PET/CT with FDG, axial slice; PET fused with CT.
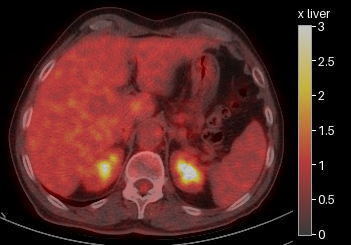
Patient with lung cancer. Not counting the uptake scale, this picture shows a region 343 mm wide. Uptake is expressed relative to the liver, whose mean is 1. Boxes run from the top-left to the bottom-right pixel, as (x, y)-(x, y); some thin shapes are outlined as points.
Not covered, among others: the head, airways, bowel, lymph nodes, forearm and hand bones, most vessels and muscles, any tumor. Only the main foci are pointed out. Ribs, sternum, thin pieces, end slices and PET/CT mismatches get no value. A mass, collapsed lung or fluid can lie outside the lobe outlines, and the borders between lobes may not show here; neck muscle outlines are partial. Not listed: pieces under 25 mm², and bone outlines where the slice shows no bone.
Abdomen.
Left adrenal gland at (172, 134)-(180, 141). The right adrenal gland is at (117, 130)-(129, 142). The left kidney is at (171, 151)-(203, 192), mean uptake 1.8 times the liver's. The right kidney is at (83, 148)-(123, 191), mean uptake 1.7 times the liver's. Liver, (29, 33)-(212, 195), here 1.0 times the whole liver's mean. Right lower lobe at (66, 201)-(85, 205). Spleen (209, 121)-(266, 205): mean uptake 0.8 times the liver's. Stomach, (188, 54)-(219, 122), mean uptake 0.7 times the liver's. Aorta, (136, 123)-(162, 147), mean uptake 0.8 times the liver's. Inferior vena cava: (122, 116)-(135, 129). Portal and splenic vein at (122, 87)-(133, 94). Left deep back muscles (146, 202)-(194, 227): mean uptake 0.4 times the liver's. Right deep back muscles, (85, 200)-(135, 222), mean uptake 0.3 times the liver's. The vertebrae (parts of two levels) are at (123, 152)-(163, 195) and outline (125, 193) (135, 193) (140, 197) (150, 195) (160, 197) (148, 202) (143, 208) (142, 217) (139, 218) (137, 204) (124, 197) (123, 194), mean uptake 0.8 times the liver's. Right ribs: (39, 61)-(53, 80) and (23, 109)-(31, 127) and (23, 156)-(33, 179) and (48, 196)-(66, 209) and (92, 199)-(106, 207). Left ribs: (257, 78)-(263, 86) and (266, 108)-(272, 123) and (266, 148)-(273, 166) and (227, 194)-(249, 210) and (182, 206)-(199, 214).
Increased uptake in or close to the left kidney lies at (178, 161)-(198, 181); peak above 3 times the liver's mean, the top of the scale. On PET there is increased uptake at (99, 162)-(109, 177), in or next to the right kidney (peak above 3 times the liver's mean, the top of the scale).